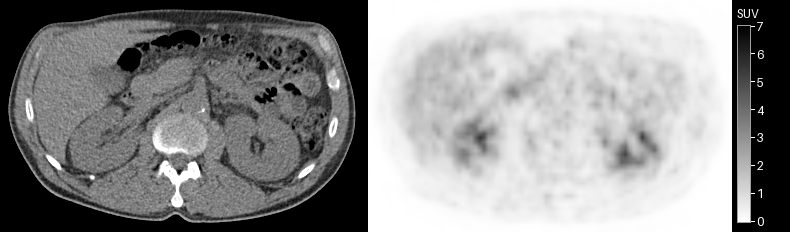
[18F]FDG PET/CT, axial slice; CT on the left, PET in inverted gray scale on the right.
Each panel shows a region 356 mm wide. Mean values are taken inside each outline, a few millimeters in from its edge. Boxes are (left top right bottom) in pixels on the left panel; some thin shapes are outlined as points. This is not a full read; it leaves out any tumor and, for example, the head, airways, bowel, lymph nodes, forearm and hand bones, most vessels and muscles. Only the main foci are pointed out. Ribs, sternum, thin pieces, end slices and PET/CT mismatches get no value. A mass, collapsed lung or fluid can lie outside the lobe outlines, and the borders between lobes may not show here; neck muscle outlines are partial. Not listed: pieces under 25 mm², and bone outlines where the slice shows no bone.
Abdominal level.
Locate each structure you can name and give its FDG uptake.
| Structure | Location | Uptake |
|---|---|---|
| left adrenal gland | (222 98 232 103) | - |
| gallbladder | (90 66 124 93) | SUVmean about 1.2 |
| left kidney | (227 117 298 179) | SUVmean about 2.3 |
| right kidney | (70 108 135 171) | SUVmean about 2.2 |
| liver | (34 23 155 159) | SUVmean about 1.6 |
| pancreas | (143 58 192 91) | SUVmean about 1.8 |
| aorta | (182 91 207 113) | SUVmean about 1.2 |
| inferior vena cava | (145 95 162 105) | - |
| left deep back muscles | (185 175 258 211) | SUVmean about 0.5 |
| right deep back muscles | (91 171 170 210) | SUVmean about 0.6 |
| left psoas | (207 126 222 160) | SUVmean about 0.7 |
| right psoas | (139 134 152 159) | SUVmean about 0.5 |
| vertebrae (parts of two levels) | (154 135 167 150) and (157 161 167 176) and (190 161 199 177) and outline 167,166 175,171 177,177 182,172 186,172 188,168 192,169 195,175 195,177 191,176 179,181 178,193 182,200 178,207 171,202 171,198 176,194 176,185 165,174 | - |
| right ribs | (26 98 32 119) and (46 155 59 168) | - |
| left ribs | (330 80 338 88) and (330 117 336 136) and (299 163 313 176) | - |
Increased uptake in or close to the left kidney lies at (252 147 260 163) and (272 132 278 141); highest among them: peak SUV 5.3 in this picture. On PET there is increased uptake at (107 132 117 149), in or next to the right kidney (peak SUV 5.5 in this picture).